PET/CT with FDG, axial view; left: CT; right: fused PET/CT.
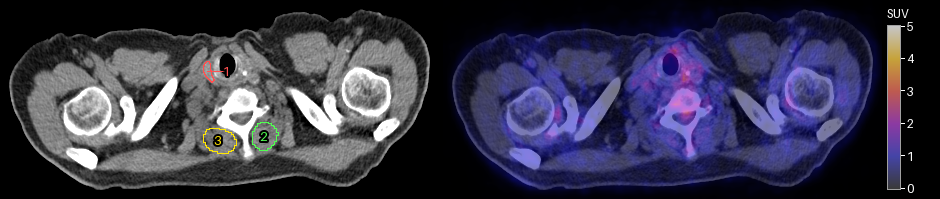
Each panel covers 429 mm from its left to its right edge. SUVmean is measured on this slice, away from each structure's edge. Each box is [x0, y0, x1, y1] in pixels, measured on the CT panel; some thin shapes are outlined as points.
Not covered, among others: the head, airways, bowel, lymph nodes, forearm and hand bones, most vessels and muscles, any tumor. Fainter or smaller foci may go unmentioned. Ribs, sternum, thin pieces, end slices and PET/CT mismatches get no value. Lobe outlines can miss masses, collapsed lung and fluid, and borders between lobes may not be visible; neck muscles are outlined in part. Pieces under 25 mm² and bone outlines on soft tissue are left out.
The slice passes through the lower neck.
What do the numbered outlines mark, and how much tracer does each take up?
1: right thyroid lobe
2: left deep back muscles (part), SUVmean 1.0
3: right deep back muscles (part), SUVmean 0.9
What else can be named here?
Left thyroid lobe: [247, 60, 250, 69]
Left clavicle: outline 291,89 315,104 340,131 328,133 313,124 296,102; SUVmean 0.6
Right clavicle: outline 173,78 177,81 175,89 158,118 143,136 129,139 127,137 146,110; SUVmean 0.6
Left humerus: [342, 67, 390, 116]; SUVmean 0.7
Right humerus: [64, 87, 111, 135]; SUVmean 0.7
Left scapula: [324, 96, 357, 127] and [374, 118, 397, 140]; SUVmean 0.6
Right scapula: [100, 97, 137, 138] and [67, 148, 97, 169]; SUVmean 1.0
Cervical vertebrae (parts of two levels): [234, 89, 254, 98] and outline 234,94 234,99 243,105 250,105 252,99 256,99 255,108 268,106 248,129 248,155 245,155 245,142 239,132 217,122 223,113 222,108 208,118 215,108 224,106